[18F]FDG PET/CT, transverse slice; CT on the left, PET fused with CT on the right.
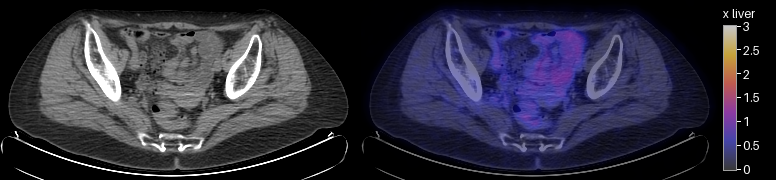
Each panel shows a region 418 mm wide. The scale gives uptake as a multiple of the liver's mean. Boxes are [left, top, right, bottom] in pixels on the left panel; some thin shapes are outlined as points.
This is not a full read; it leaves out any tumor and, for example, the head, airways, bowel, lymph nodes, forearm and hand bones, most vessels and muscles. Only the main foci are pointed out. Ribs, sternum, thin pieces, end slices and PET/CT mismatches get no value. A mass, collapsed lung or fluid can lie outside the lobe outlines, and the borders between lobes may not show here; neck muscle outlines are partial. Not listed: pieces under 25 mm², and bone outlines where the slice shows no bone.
Pelvis.
| Structure | Location | Uptake |
|---|---|---|
| left external iliac artery | [217, 54, 221, 59] | - |
| right external iliac artery | [128, 40, 137, 54] | - |
| left external iliac vein | [213, 60, 221, 71] | - |
| right external iliac vein | [129, 55, 137, 70] | - |
| left gluteus maximus | outline 302,94 305,97 304,106 296,115 247,129 215,146 207,145 215,131 234,117 | mean uptake 0.2 times the liver's |
| right gluteus maximus | outline 46,87 102,112 133,133 138,144 129,145 107,133 54,119 45,112 42,105 42,94 | mean uptake 0.3 times the liver's |
| left gluteus medius | [244, 38, 305, 107] | mean uptake 0.2 times the liver's |
| right gluteus medius | [43, 34, 100, 103] | mean uptake 0.3 times the liver's |
| left gluteus minimus | outline 268,38 275,41 273,72 258,90 249,94 264,66 264,44 | mean uptake 0.2 times the liver's |
| right gluteus minimus | outline 76,30 81,34 84,62 100,92 86,80 73,59 72,36 | mean uptake 0.3 times the liver's |
| left iliopsoas | outline 254,26 257,26 258,30 250,38 244,51 229,67 224,67 222,55 | mean uptake 0.2 times the liver's |
| right iliopsoas | outline 95,27 99,28 117,49 126,53 126,60 119,70 105,55 | mean uptake 0.3 times the liver's |
| left ilium | [226, 35, 261, 98] | mean uptake 0.2 times the liver's |
| right ilium | [84, 22, 120, 101] | mean uptake 0.3 times the liver's |
| sacrum | [138, 133, 203, 151] | - |